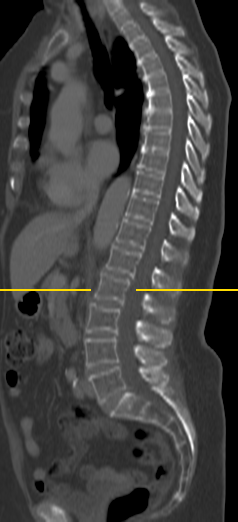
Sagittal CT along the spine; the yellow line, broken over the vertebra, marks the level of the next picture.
The slice is at L2.
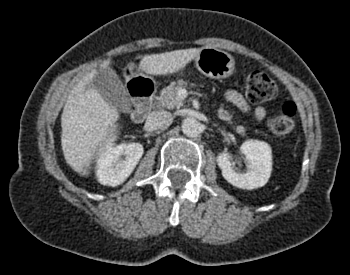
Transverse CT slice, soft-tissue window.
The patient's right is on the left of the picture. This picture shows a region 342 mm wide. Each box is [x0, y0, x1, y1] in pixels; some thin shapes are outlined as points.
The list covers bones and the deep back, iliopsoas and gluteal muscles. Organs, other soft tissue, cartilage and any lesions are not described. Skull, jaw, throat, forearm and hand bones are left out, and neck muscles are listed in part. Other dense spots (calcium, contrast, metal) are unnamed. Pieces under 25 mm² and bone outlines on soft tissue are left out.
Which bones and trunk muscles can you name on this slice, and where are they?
[{"structure": "part of L1", "location": "[170, 204, 178, 224] and [182, 190, 190, 198] and [163, 188, 170, 195]"}, {"structure": "L2 vertebra", "location": "outline 171,138 189,139 198,145 201,156 199,180 215,195 202,187 196,201 191,200 193,193 185,187 191,180 191,173 175,166 165,173 170,184 165,184 159,195 152,183 137,184 159,172 162,164 160,150"}, {"structure": "left 11th rib", "location": "[303, 159, 307, 169]"}, {"structure": "left 12th rib", "location": "[259, 205, 273, 209]"}, {"structure": "right 12th rib", "location": "[86, 193, 102, 198]"}, {"structure": "left deep back muscles", "location": "[183, 196, 245, 240]"}, {"structure": "right deep back muscles", "location": "[100, 190, 167, 235]"}, {"structure": "left psoas", "location": "[206, 151, 215, 180]"}, {"structure": "right psoas", "location": "[137, 147, 155, 175]"}]